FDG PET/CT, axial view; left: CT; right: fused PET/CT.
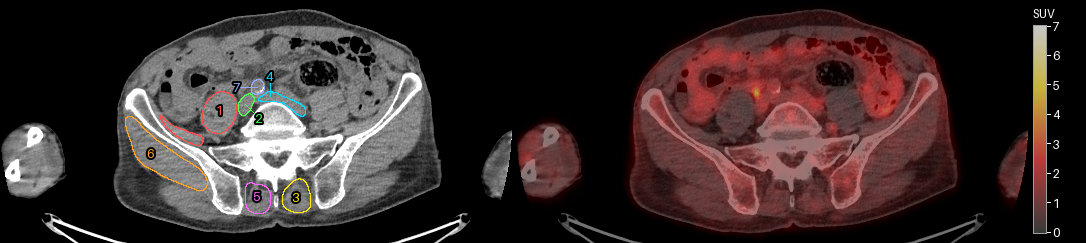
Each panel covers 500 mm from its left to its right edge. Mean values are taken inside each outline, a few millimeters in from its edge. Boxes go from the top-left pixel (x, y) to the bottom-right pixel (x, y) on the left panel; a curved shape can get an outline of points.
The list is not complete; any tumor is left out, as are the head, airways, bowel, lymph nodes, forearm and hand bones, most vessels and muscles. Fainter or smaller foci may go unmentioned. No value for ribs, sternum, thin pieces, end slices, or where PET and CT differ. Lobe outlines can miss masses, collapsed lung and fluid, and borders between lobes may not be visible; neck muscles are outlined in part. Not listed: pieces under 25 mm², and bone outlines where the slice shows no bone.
Pelvis.
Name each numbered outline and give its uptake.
1: right psoas and iliacus, mean SUV 0.6
2: right iliac vein, mean SUV 1.9
3: left paraspinal muscles, mean SUV 1.0
4: left iliac vein
5: right paraspinal muscles, mean SUV 1.0
6: right gluteus medius, mean SUV 0.8
7: right iliac artery
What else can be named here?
Left iliac artery: (277, 86) to (305, 105)
Left gluteus maximus: (346, 172) to (395, 207); mean SUV 0.8
Right gluteus maximus: (157, 183) to (215, 219); mean SUV 0.8
Left gluteus medius: (349, 97) to (422, 179); mean SUV 0.8
Left iliopsoas muscle: (308, 89) to (393, 133); mean SUV 0.5
Left iliac bone: outline (409, 72) (419, 78) (420, 89) (395, 116) (356, 149) (345, 171) (343, 196) (335, 204) (320, 208) (315, 196) (316, 174) (331, 161) (346, 139) (368, 130) (383, 117) (397, 94) (403, 75); mean SUV 1.4
Right iliac bone: outline (135, 88) (145, 92) (151, 110) (168, 132) (183, 143) (200, 149) (237, 178) (242, 202) (239, 213) (225, 213) (217, 208) (212, 200) (211, 183) (199, 163) (150, 130) (126, 108) (126, 98); mean SUV 1.4
Sacrum: (209, 135) to (341, 190); mean SUV 1.1
Vertebra: (242, 103) to (303, 135); mean SUV 1.5